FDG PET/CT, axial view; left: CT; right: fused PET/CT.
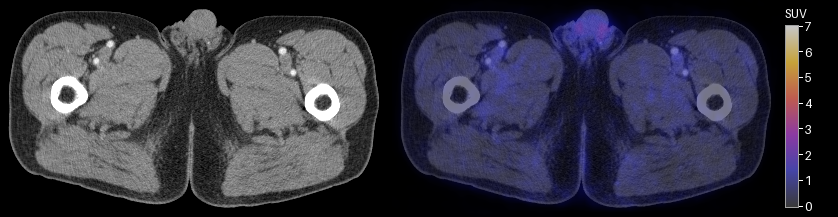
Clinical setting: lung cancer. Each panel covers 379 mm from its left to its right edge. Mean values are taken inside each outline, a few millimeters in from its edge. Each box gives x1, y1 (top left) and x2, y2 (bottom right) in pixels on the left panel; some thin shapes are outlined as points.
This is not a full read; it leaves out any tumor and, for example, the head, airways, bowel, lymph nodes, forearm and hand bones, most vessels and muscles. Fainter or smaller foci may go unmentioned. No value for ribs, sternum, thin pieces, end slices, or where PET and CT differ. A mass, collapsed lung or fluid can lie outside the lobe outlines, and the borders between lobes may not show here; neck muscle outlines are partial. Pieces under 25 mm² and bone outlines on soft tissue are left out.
Upper thighs.
Left gluteus maximus, x1=228 y1=133 x2=341 y2=193, SUVmean 0.5. The right gluteus maximus is at x1=42 y1=130 x2=153 y2=187, SUVmean 0.5. The left femur is at x1=305 y1=83 x2=339 y2=120, SUVmean 0.3. Right femur x1=50 y1=76 x2=87 y2=113: SUVmean 0.4.